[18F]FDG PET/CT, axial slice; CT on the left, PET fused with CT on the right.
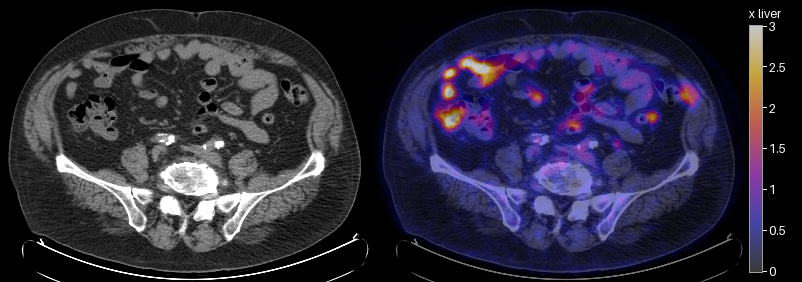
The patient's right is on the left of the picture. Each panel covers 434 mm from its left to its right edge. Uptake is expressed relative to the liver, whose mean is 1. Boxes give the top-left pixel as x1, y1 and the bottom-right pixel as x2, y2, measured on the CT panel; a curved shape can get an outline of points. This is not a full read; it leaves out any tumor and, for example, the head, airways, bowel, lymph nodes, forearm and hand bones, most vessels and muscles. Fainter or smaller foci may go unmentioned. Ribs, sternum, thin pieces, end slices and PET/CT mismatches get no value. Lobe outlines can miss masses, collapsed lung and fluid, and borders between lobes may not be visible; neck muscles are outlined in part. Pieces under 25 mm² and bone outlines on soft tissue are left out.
Pelvis.
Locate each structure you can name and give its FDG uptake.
[{"structure": "left iliac artery", "location": "x1=202 y1=141 x2=222 y2=150"}, {"structure": "right iliac artery", "location": "x1=154 y1=134 x2=176 y2=144"}, {"structure": "left iliac vein", "location": "x1=189 y1=145 x2=221 y2=165"}, {"structure": "right iliac vein", "location": "x1=152 y1=145 x2=163 y2=158"}, {"structure": "left deep back muscles", "location": "x1=188 y1=223 x2=220 y2=250", "uptake": "mean uptake 0.4 times the liver's"}, {"structure": "right deep back muscles", "location": "x1=148 y1=211 x2=177 y2=246", "uptake": "mean uptake 0.4 times the liver's"}, {"structure": "left gluteus maximus", "location": "x1=246 y1=230 x2=267 y2=239"}, {"structure": "right gluteus maximus", "location": "x1=107 y1=224 x2=125 y2=233"}, {"structure": "left gluteus medius", "location": "x1=246 y1=177 x2=317 y2=226", "uptake": "mean uptake 0.2 times the liver's"}, {"structure": "right gluteus medius", "location": "x1=62 y1=176 x2=124 y2=218", "uptake": "mean uptake 0.3 times the liver's"}, {"structure": "left psoas", "location": "x1=228 y1=151 x2=255 y2=179", "uptake": "mean uptake 0.3 times the liver's"}, {"structure": "left iliopsoas", "location": "x1=246 y1=171 x2=290 y2=191", "uptake": "mean uptake 0.3 times the liver's"}, {"structure": "right psoas", "location": "x1=122 y1=147 x2=147 y2=178", "uptake": "mean uptake 0.4 times the liver's"}, {"structure": "right iliacus", "location": "x1=96 y1=171 x2=124 y2=184"}, {"structure": "left ilium", "location": "outline 312,155 322,158 322,169 317,175 305,177 264,196 246,214 238,231 227,239 223,227 237,211 243,193 260,193 285,184 305,167", "uptake": "mean uptake 0.6 times the liver's"}, {"structure": "right ilium", "location": "outline 61,154 88,175 120,187 128,187 134,204 145,217 144,228 138,231 129,223 124,206 111,192 77,175 59,170 56,158", "uptake": "mean uptake 0.6 times the liver's"}, {"structure": "sacrum", "location": "x1=216 y1=194 x2=239 y2=211 and x1=132 y1=189 x2=150 y2=203 and x1=202 y1=201 x2=213 y2=212 and x1=159 y1=195 x2=171 y2=208"}, {"structure": "vertebra", "location": "x1=163 y1=162 x2=216 y2=195 and x1=165 y1=202 x2=180 y2=214 and x1=194 y1=207 x2=208 y2=220 and x1=180 y1=221 x2=186 y2=231", "uptake": "mean uptake 0.5 times the liver's"}]
There is also increased uptake at x1=87 y1=57 x2=121 y2=83, x1=66 y1=110 x2=87 y2=127, x1=70 y1=86 x2=80 y2=98, x1=70 y1=69 x2=80 y2=78, x1=275 y1=114 x2=281 y2=120 and x1=308 y1=92 x2=313 y2=99 (brightest of these: peak above 3 times the liver's mean, the top of the scale), outside the named organs.